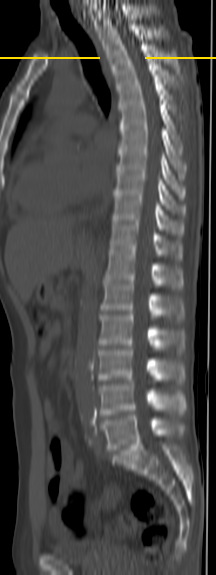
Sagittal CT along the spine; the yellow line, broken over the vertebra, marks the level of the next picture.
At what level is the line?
The slice is at T3.
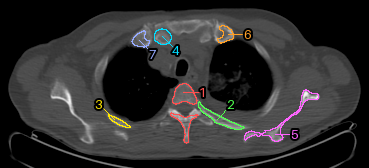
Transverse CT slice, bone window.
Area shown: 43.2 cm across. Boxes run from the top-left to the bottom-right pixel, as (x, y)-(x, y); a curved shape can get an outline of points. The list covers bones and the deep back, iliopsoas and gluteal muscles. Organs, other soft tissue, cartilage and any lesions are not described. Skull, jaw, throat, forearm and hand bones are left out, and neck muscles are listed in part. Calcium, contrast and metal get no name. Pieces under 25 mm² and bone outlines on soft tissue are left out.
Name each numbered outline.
1: T3 vertebra
2: left 4th rib
3: right 3rd rib
4: right clavicle
5: left scapula
6: left 1st rib
7: right 1st rib
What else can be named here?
Part of T4: (190, 109)-(212, 124) and (161, 120)-(167, 124) and (171, 110)-(178, 113)
Left 2nd rib: (254, 43)-(269, 59)
Left 3rd rib: (261, 89)-(278, 116)
Right 2nd rib: (95, 57)-(107, 83)
Right 4th rib: (158, 105)-(170, 119)
Sternum: (163, 20)-(206, 34)
Left clavicle: (198, 28)-(212, 42)
Right scapula: outline (57, 78) (61, 78) (68, 86) (71, 92) (72, 100) (73, 101) (75, 111) (80, 116) (87, 121) (90, 121) (91, 120) (101, 120) (107, 123) (111, 123) (112, 122) (110, 120) (114, 120) (117, 126) (126, 132) (127, 134) (127, 138) (126, 139) (118, 134) (116, 135) (111, 131) (114, 130) (114, 127) (112, 126) (115, 126) (116, 125) (112, 122) (107, 124) (108, 127) (102, 127) (98, 125) (96, 129) (93, 129) (91, 132) (91, 136) (92, 137) (92, 141) (91, 142) (85, 142) (83, 141) (80, 138) (80, 136) (82, 134) (82, 131) (83, 130) (83, 126) (82, 124) (69, 112) (67, 104) (64, 101) (61, 99) (53, 99) (51, 98) (50, 96) (49, 93) (50, 87) (53, 82)
Left deep back muscles: (191, 122)-(215, 141)
Right deep back muscles: (156, 121)-(181, 141)